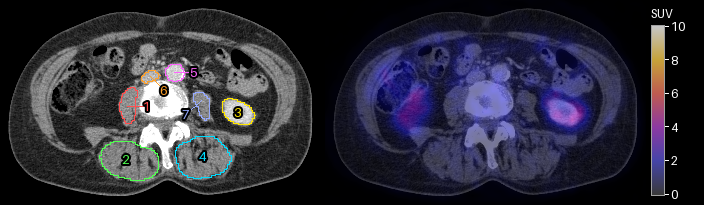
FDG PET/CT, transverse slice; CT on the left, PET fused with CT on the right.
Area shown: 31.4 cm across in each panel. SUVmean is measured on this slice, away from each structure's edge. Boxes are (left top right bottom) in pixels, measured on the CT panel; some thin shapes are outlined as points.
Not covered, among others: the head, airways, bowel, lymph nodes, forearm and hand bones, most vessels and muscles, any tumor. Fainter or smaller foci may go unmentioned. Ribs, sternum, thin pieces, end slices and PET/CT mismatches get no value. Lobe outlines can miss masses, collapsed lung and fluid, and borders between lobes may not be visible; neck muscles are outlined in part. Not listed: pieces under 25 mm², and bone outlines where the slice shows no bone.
Abdomen.
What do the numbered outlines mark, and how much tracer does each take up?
1: right psoas, SUVmean 0.9
2: right deep back muscles, SUVmean 0.7
3: left kidney
4: left deep back muscles, SUVmean 0.6
5: aorta, SUVmean 1.6
6: inferior vena cava
7: left psoas, SUVmean 0.7
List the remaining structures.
Vertebrae (parts of two levels): (141 81 187 117) and (176 122 189 137) and (139 124 152 146) and outline 153,127 157,128 161,140 165,142 172,135 173,127 180,128 180,140 176,138 171,146 167,147 167,155 172,164 169,168 165,168 162,163 159,144 148,141 148,133